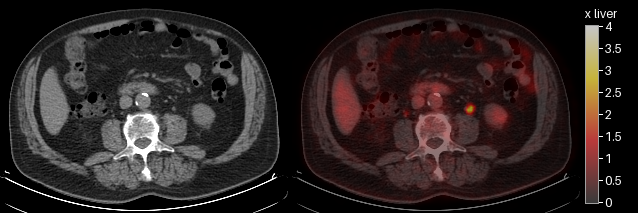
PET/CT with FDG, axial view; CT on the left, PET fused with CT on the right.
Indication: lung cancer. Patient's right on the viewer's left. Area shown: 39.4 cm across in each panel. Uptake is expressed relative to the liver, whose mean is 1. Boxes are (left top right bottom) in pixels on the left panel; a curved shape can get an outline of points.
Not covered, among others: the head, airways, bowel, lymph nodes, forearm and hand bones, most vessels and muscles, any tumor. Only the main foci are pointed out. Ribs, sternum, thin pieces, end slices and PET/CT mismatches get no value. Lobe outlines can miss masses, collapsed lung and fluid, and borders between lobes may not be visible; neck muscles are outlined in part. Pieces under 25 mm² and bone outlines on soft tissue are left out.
Abdomen.
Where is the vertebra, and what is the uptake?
At (114 114 173 164) and (143 167 148 173); mean uptake 0.6 times the liver's.
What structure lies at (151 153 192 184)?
Left deep back muscles, mean uptake 0.2 times the liver's.
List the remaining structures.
Right deep back muscles: (97 160 142 186); mean uptake 0.3 times the liver's
Aorta: (135 93 150 108); mean uptake 0.8 times the liver's
Right psoas: (102 120 122 149); mean uptake 0.2 times the liver's
Inferior vena cava: (119 95 131 108)
Left kidney: (192 104 214 126)
Liver: (39 66 68 133); here 0.8 times the whole liver's mean
Left psoas: (164 114 185 143); mean uptake 0.2 times the liver's
Further areas of uptake in the abdomen or pelvis: (175 106 180 111); peak uptake 3.1 times the liver's mean.